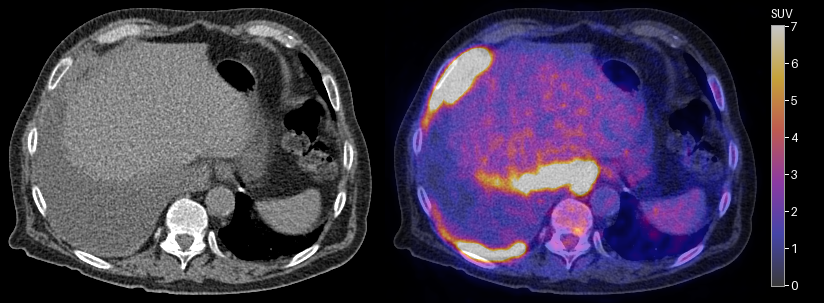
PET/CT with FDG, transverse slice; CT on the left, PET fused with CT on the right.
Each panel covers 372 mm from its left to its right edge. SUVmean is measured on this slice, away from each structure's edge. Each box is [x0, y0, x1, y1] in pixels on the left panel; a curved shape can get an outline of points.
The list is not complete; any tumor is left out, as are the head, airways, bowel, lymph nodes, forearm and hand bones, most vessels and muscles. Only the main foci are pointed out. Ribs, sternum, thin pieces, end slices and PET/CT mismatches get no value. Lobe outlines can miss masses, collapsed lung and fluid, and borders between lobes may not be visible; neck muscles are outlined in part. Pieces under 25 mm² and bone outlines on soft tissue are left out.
Level of the lung bases and upper abdomen.
Anatomy and uptake:
- Liver: [61, 42, 249, 189]; SUVmean 2.4 outside the focus
- Left lower lobe: [220, 193, 319, 261]; SUVmean 1.3
- Left upper lobe: [303, 56, 326, 98]
- Spleen: [262, 180, 320, 237]; SUVmean 2.1
- Stomach: [215, 57, 269, 181]; SUVmean 1.6
- Aorta: [206, 185, 234, 216]; SUVmean 1.8
- Left deep back muscles: [189, 257, 242, 280]; SUVmean 0.9
- Right deep back muscles: [130, 254, 179, 276]; SUVmean 1.2
- Vertebrae (parts of two levels): [162, 199, 206, 249] and [162, 247, 201, 267]
- Right ribs: [49, 60, 68, 87] and [29, 128, 35, 152] and [32, 185, 45, 213] and [73, 250, 109, 267]
- Left ribs: [323, 76, 339, 109] and [344, 140, 352, 167] and [335, 191, 345, 215] and [208, 232, 223, 256] and [287, 245, 319, 266]
An area of increased uptake lies in the lower chest or upper abdomen, right of the midline, covering [54, 226, 141, 262]; peak above SUV 7, the top of the scale. Increased uptake at the edge of the liver covers [91, 153, 215, 196] (peak above SUV 7, the top of the scale).
There is also increased uptake at [37, 47, 108, 127] (peak above SUV 7, the top of the scale).